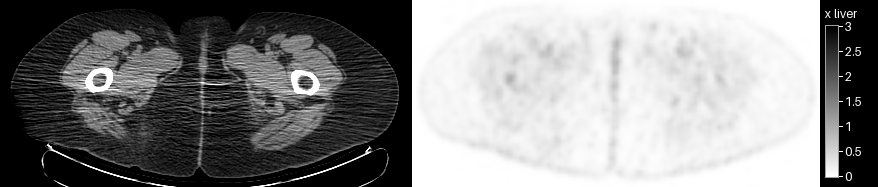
FDG PET/CT, axial view; left: CT; right: PET, darker meaning more uptake.
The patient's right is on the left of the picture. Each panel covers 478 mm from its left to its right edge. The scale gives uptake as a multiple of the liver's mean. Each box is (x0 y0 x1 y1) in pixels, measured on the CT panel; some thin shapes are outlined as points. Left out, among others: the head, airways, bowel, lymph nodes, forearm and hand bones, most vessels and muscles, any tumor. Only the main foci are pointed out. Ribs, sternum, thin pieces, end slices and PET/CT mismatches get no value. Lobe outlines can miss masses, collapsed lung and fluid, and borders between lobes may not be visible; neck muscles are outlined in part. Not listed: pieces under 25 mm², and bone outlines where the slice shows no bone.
Level of the upper thighs, below the pelvic bones.
Outlined structures:
- Left gluteus maximus: (256 105 326 147); mean uptake 0.2 times the liver's
- Right gluteus maximus: (76 102 124 135); mean uptake 0.3 times the liver's
- Left femur: (291 69 319 94); mean uptake 0.4 times the liver's
- Right femur: (85 67 112 92); mean uptake 0.6 times the liver's